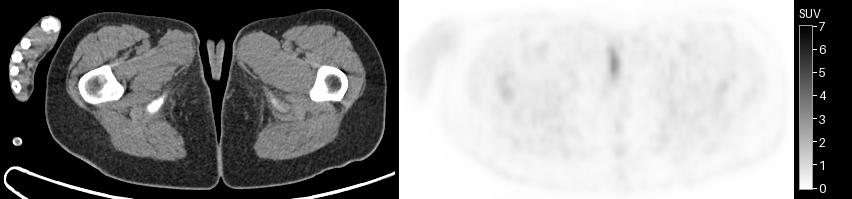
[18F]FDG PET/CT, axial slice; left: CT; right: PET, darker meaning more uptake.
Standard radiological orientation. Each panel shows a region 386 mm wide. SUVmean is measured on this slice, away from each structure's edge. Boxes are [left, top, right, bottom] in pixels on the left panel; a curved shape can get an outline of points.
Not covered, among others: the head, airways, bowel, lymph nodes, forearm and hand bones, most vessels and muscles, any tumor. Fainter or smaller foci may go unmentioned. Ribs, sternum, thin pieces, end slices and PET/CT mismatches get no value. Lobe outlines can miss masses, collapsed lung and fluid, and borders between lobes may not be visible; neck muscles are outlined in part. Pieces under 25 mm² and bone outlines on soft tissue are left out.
The slice passes through the pelvis.
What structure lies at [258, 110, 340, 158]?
Left gluteus maximus, SUVmean about 0.5.
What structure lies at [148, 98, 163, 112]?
Right ischium.
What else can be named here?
Right gluteus maximus: [96, 111, 181, 157]; SUVmean about 0.6
Right femur: [78, 66, 122, 103]; SUVmean about 0.8
Left femur: [309, 66, 347, 101]; SUVmean about 0.7